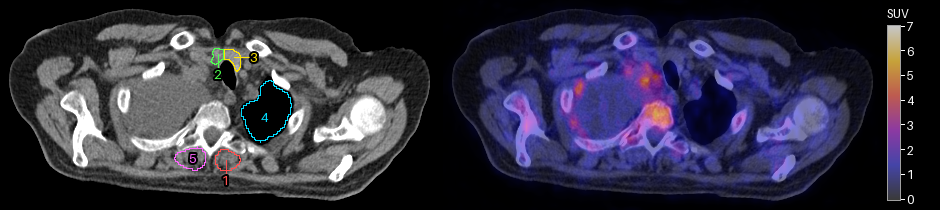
[18F]FDG PET/CT, transverse slice; left: CT; right: fused PET/CT.
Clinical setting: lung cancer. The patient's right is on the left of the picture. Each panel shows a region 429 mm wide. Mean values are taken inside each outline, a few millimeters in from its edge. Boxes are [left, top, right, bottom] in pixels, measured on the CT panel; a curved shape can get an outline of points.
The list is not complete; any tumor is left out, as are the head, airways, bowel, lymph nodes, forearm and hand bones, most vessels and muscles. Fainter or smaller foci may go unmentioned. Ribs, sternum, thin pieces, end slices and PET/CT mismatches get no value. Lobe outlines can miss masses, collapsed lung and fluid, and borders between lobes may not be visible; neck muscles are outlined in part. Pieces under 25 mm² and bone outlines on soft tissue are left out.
The slice passes through the thoracic inlet.
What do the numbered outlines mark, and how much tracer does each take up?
1: left paraspinal muscles, mean SUV 1.0
2: right lobe of the thyroid
3: left lobe of the thyroid
4: upper lobe of the left lung, mean SUV 0.5
5: right paraspinal muscles, mean SUV 1.1
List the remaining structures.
Left clavicle: [247, 40, 271, 56]
Right clavicle: [170, 32, 193, 48]; mean SUV 1.8
Left humerus: [347, 96, 384, 136]; mean SUV 0.8
Left scapula: [314, 116, 363, 141] and [330, 154, 352, 180]; mean SUV 1.4
Right scapula: [61, 91, 101, 165]; mean SUV 2.2
Vertebrae (parts of two levels): [193, 102, 229, 127] and outline 198,127 203,128 202,138 209,148 222,134 229,133 232,136 229,141 240,142 245,152 235,152 225,145 219,145 209,155 202,145 178,150 179,143 191,136; mean SUV 2.2 outside the focus
Right ribs: [143, 63, 164, 79] and [118, 89, 128, 111] and outline 193,122 193,128 168,147 144,150 132,140 167,140
Left ribs: [272, 72, 288, 90] and [288, 111, 302, 133] and [249, 146, 264, 151]
Focal uptake in the spine, at [202, 100, 225, 123]: SUV up to 5.4 here. Focal uptake in the lower neck or upper chest, near the midline, at [196, 64, 216, 89]: SUV up to 4.9 here. Focal uptake in the lower neck or upper chest, right of the midline, at [128, 120, 133, 125]: SUV up to 3.5 here.